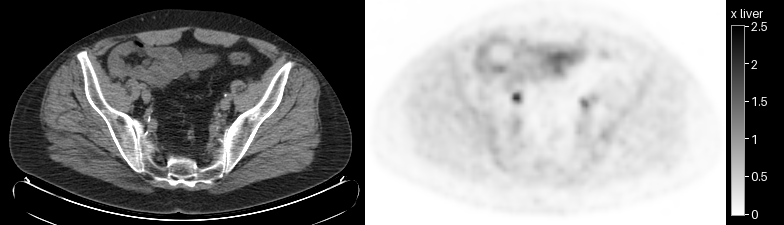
[18F]FDG PET/CT, axial view; left: CT; right: PET, darker meaning more uptake.
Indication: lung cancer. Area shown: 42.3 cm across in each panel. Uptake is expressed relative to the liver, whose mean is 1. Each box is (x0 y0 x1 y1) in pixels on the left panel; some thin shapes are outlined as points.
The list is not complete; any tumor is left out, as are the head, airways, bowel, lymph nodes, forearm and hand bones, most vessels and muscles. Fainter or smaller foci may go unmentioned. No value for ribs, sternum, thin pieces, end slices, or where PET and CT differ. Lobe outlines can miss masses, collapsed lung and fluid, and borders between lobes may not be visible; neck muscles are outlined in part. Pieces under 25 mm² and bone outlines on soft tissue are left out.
Pelvis.
Left iliac artery at (224 93 230 99). Right iliac artery at (139 84 146 89). The left iliac vein is at (219 98 229 110). The right iliac vein is at (142 90 150 102). Left gluteus maximus (222 141 313 190): mean uptake 0.3 times the liver's. The right gluteus maximus is at (47 132 143 190), mean uptake 0.3 times the liver's. Left gluteus medius, outline 307,78 315,83 315,122 311,132 292,141 253,150 265,132 297,105, mean uptake 0.3 times the liver's. Right gluteus medius outline 64,70 69,75 69,94 75,105 109,137 111,147 102,146 82,133 56,129 45,120 43,108 49,86 53,77: mean uptake 0.4 times the liver's. The left gluteus minimus is at outline 295,70 302,72 304,78 293,105 281,118 262,129 264,120 280,104 288,77, mean uptake 0.3 times the liver's. Right gluteus minimus, outline 73,64 78,66 83,92 102,124 98,124 83,111 74,95 71,87, mean uptake 0.4 times the liver's. The left iliopsoas is at outline 278,60 282,60 283,64 263,94 251,108 241,111 230,96 231,85 235,81 248,84 256,81, mean uptake 0.3 times the liver's. The right iliopsoas is at (94 65 139 111), mean uptake 0.4 times the liver's. The left ilium is at outline 289,62 291,66 278,105 259,125 239,160 226,171 226,140 231,126 239,116 262,99 276,75, mean uptake 0.5 times the liver's. Right ilium outline 80,52 86,53 106,102 132,120 138,152 138,166 135,169 122,156 105,120 87,98 83,71 77,57: mean uptake 0.6 times the liver's. Sacrum, outline 133,121 141,126 152,147 149,154 151,161 162,169 172,157 189,160 201,170 211,167 218,159 222,148 221,140 226,134 224,171 211,183 197,181 192,186 182,182 173,185 166,180 155,179 142,170, mean uptake 0.4 times the liver's.